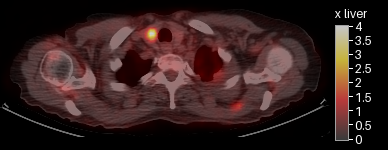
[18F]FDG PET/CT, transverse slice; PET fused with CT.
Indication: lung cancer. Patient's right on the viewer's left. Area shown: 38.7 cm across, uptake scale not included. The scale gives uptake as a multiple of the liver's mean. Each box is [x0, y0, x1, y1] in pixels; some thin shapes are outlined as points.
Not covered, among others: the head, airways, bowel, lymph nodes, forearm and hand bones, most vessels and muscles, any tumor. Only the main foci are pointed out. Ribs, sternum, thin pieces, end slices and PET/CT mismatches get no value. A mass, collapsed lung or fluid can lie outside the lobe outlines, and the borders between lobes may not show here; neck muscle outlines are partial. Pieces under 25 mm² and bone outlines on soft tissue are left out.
Lower neck and top of the chest.
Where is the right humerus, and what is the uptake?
At [40, 50, 73, 87]; mean uptake 0.3 times the liver's.
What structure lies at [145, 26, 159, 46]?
Right thyroid lobe, overlapped by the focus.
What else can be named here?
Left ribs: [218, 50, 230, 62] and [183, 62, 193, 74] and [225, 77, 237, 88]
Right deep back muscles: [143, 85, 166, 103]; mean uptake 0.3 times the liver's
Left scapula: [243, 68, 280, 83] and [261, 92, 272, 108]; mean uptake 0.4 times the liver's
Left humerus: [266, 46, 293, 77]; mean uptake 0.3 times the liver's
Vertebrae (parts of two levels): [158, 54, 183, 69] and outline 179,70 192,83 183,83 174,90 174,107 171,108 170,92 164,83 157,82 152,86 146,86 145,83 157,73 161,73 168,82 173,82; mean uptake 0.7 times the liver's
Right scapula: [61, 68, 95, 90] and [64, 101, 78, 114]; mean uptake 0.4 times the liver's
Left thyroid lobe: [170, 24, 183, 46]
Right ribs: [152, 57, 158, 65] and [111, 60, 121, 70] and outline 149,73 152,73 152,75 142,85 129,87 123,90 117,90 112,86 113,83 123,83 126,85 137,83 143,76
Right upper lobe: [116, 51, 150, 85]
Left deep back muscles: [175, 86, 197, 105]; mean uptake 0.3 times the liver's
Left clavicle: [191, 21, 213, 34]
Left upper lobe: [195, 47, 221, 81]
Right clavicle: [110, 28, 129, 51]
There is a focus of increased uptake in the right thyroid lobe (peak above 4 times the liver's mean, the top of the scale), at [145, 28, 156, 41].